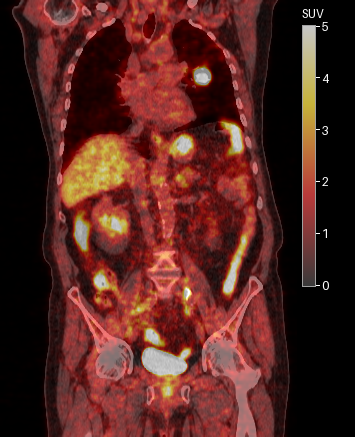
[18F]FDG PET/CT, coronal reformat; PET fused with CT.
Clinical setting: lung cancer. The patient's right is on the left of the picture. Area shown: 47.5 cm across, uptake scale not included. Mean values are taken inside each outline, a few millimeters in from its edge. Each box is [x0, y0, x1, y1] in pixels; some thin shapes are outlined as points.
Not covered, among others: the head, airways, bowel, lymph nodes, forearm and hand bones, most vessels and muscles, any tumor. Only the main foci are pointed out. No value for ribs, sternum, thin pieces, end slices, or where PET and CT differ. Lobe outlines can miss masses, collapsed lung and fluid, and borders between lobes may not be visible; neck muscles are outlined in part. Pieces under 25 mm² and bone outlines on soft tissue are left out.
The plane lies in the middle of the trunk.
Left adrenal gland at [175, 171, 187, 187]. The urinary bladder is at [144, 349, 186, 372], peak over SUV 5, where the scale ends. The left kidney is at [207, 233, 216, 248]. Right kidney, [91, 193, 129, 252], SUVmean about 2.5. Liver, [62, 135, 131, 207], SUVmean about 3.1. Left lower lobe [175, 92, 242, 130]: SUVmean about 0.5. Right lower lobe, [62, 105, 130, 170] and [138, 144, 147, 157], SUVmean about 0.6. Right middle lobe, [70, 92, 126, 112], SUVmean about 0.5. Left upper lobe, [173, 21, 233, 110], SUVmean about 0.7. The right upper lobe is at [71, 21, 130, 95], SUVmean about 0.5. Pancreas, [185, 171, 200, 179], SUVmean about 1.9. The stomach is at [170, 137, 193, 162], SUVmean about 4.2; in or next to it: peak over SUV 5, where the scale ends. Left thyroid lobe: [156, 4, 161, 16]. The right thyroid lobe is at [138, 9, 145, 23], SUVmean about 1.3. Myocardium, [171, 99, 191, 125], SUVmean about 1.8. Left atrium, [134, 88, 177, 121], SUVmean about 1.6. Aorta, [156, 178, 174, 235] and [147, 43, 172, 61], SUVmean about 1.6. Left iliac artery: [179, 279, 195, 303]. Right iliac artery outline 150,296 153,296 153,303 150,307 144,308 133,316 132,313 134,309 and [126, 326, 131, 335]: SUVmean about 3.1. The left iliac vein is at [171, 283, 183, 299] and [196, 321, 203, 338], SUVmean about 1.6. Right iliac vein at [144, 279, 151, 293] and [128, 328, 137, 340]. Inferior vena cava, [126, 152, 153, 243] and [128, 120, 142, 136], SUVmean about 1.4. The portal and splenic vein is at [182, 169, 186, 173]. Pulmonary artery, [123, 64, 177, 93], SUVmean about 1.7. Left gluteus medius, [253, 293, 271, 355], SUVmean about 1.4. The right gluteus medius is at [62, 309, 76, 355], SUVmean about 1.2. Left gluteus minimus, [241, 302, 256, 357], SUVmean about 1.0. Right gluteus minimus, [74, 306, 89, 359], SUVmean about 1.1. The left iliopsoas is at outline 185,257 188,257 198,266 198,269 206,279 215,308 220,306 228,308 229,304 234,301 234,298 247,283 247,293 244,301 225,322 211,333 208,331 199,312 189,284, SUVmean about 1.4. Right iliopsoas, outline 135,270 139,270 139,288 137,289 134,307 123,326 122,335 113,337 91,316 84,302 87,302 91,308 101,315 114,313 121,287 and [93, 384, 103, 398], SUVmean about 1.6. Left ilium and acetabulum outline 249,276 255,276 261,283 261,288 249,298 245,306 236,330 236,344 234,348 221,346 215,350 209,356 208,361 207,359 205,360 206,368 203,370 201,365 202,347 206,339 213,332 219,330 245,301 248,293: SUVmean about 1.4. The left inferior pubic (ischiopubic) ramus is at [181, 384, 189, 402], SUVmean about 1.1. The right ilium and acetabulum are at outline 73,285 78,289 80,301 90,313 90,316 107,334 114,338 123,339 128,345 132,354 131,372 127,372 127,366 117,355 100,353 96,350 95,338 89,324 79,306 67,295 67,291, SUVmean about 1.2. The right inferior pubic (ischiopubic) ramus is at [146, 386, 153, 404]. Left clavicle at [187, 0, 196, 7]. Right clavicle: [97, 4, 106, 10]. The left femur is at [209, 345, 259, 436], SUVmean about 0.8. Right femur, [95, 351, 125, 380] and [84, 431, 90, 436], SUVmean about 0.6. The right humerus is at [43, 0, 77, 25], SUVmean about 0.6. Right scapula at [82, 8, 88, 14]. Vertebrae (parts of two levels) [148, 251, 178, 269] and [151, 276, 178, 297]: SUVmean about 2.1. Right ribs at [102, 19, 114, 25] and [86, 32, 94, 38] and [76, 49, 81, 55] and [68, 64, 73, 72] and [65, 83, 70, 91] and [65, 99, 69, 110] and [60, 120, 65, 130] and [60, 143, 64, 155] and [57, 173, 61, 183] and [59, 212, 64, 220]. Left ribs: [188, 21, 200, 27] and [207, 32, 214, 40] and [223, 49, 228, 57] and [229, 64, 234, 72] and [232, 81, 237, 89] and [236, 98, 241, 108] and [240, 114, 245, 125] and [246, 137, 250, 147] and [253, 163, 256, 172] and [257, 195, 261, 207].
Increased uptake in or close to the right kidney lies at [104, 216, 106, 220] and [111, 218, 120, 232]; highest among them: peak over SUV 5, where the scale ends.
A focus of increased uptake lies in the left lung field, in or next to the left upper lobe, at [194, 68, 210, 83]; peak over SUV 5, where the scale ends. A focus of increased uptake lies in the chest, left of the midline, next to the left lower lobe, at [223, 124, 241, 151]; peak over SUV 5, where the scale ends. Focal uptake at the edge of the left iliac artery, at [184, 289, 189, 297]: peak over SUV 5, where the scale ends.
Further areas of uptake in the abdomen or pelvis: [74, 219, 86, 248], [224, 251, 239, 292], [145, 330, 158, 344], [94, 274, 107, 288] and [242, 238, 244, 243]; brightest of these: peak over SUV 5, where the scale ends.